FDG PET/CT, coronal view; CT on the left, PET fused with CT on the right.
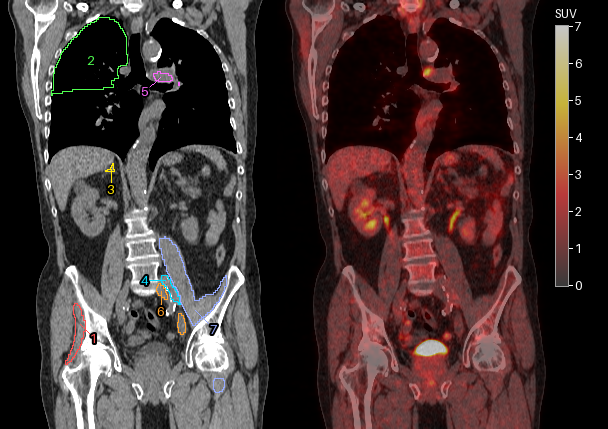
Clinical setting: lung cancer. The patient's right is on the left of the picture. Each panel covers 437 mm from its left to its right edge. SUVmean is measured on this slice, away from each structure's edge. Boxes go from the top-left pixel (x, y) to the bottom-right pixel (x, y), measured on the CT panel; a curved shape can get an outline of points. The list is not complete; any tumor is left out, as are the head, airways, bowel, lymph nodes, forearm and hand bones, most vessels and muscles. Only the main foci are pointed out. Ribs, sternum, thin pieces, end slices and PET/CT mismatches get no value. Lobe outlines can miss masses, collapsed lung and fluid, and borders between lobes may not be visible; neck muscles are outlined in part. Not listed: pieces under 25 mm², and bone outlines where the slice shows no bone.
The plane lies in the middle of the trunk.
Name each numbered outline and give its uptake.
1: right gluteus minimus, SUVmean 1.0
2: right upper lobe, SUVmean 0.3, well below the liver
3: right adrenal gland
4: left iliac artery, SUVmean 1.4, below the liver
5: pulmonary artery, SUVmean 1.0, below the liver
6: left iliac vein, SUVmean 0.9, below the liver
7: left iliopsoas, SUVmean 0.9
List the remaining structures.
Left adrenal gland: (159, 169) to (170, 190)
Urinary bladder: (139, 343) to (169, 357); peak above SUV 7, the top of the scale
Left kidney: (180, 217) to (197, 243); SUVmean 2.4, above the liver
Right kidney: (71, 184) to (104, 237); SUVmean 2.4, above the liver
Liver: (49, 146) to (113, 211); SUVmean 1.7
Left lower lobe: (149, 86) to (235, 168); SUVmean 0.3, well below the liver
Right lower lobe: (49, 86) to (141, 158); SUVmean 0.3, well below the liver
Left upper lobe: (151, 19) to (224, 104); SUVmean 0.3, well below the liver
Pancreas: (181, 180) to (199, 198); SUVmean 1.2, below the liver
Spleen: (183, 144) to (224, 168); SUVmean 1.4, below the liver
Stomach: (162, 152) to (181, 164); SUVmean 2.4, above the liver
Left atrium: (148, 111) to (152, 115)
Aorta: (127, 126) to (154, 205) and (143, 43) to (158, 59); SUVmean 1.4, below the liver
Right iliac vein: (115, 283) to (128, 323); SUVmean 1.2, below the liver
Portal and splenic vein: (176, 178) to (185, 184)
Left gluteus medius: (235, 287) to (254, 349); SUVmean 1.0
Right gluteus medius: (49, 277) to (71, 370); SUVmean 1.0
Left gluteus minimus: (224, 300) to (238, 353); SUVmean 0.9
Right iliopsoas: (79, 230) to (123, 317); SUVmean 0.9
Left ilium and acetabulum: outline (231, 266) (238, 268) (243, 280) (226, 303) (222, 319) (219, 322) (219, 334) (223, 342) (205, 344) (199, 349) (194, 349) (191, 352) (191, 362) (193, 364) (188, 366) (185, 362) (185, 352) (192, 330) (203, 318) (208, 316) (208, 313) (220, 301) (227, 286) (228, 272); SUVmean 1.3
Left pubic bone: (164, 380) to (172, 398); SUVmean 1.7
Right ilium and acetabulum: outline (68, 266) (73, 266) (76, 272) (83, 299) (103, 318) (111, 344) (116, 352) (120, 370) (115, 370) (114, 362) (111, 359) (110, 361) (100, 351) (84, 351) (82, 349) (82, 343) (86, 336) (86, 320) (70, 277) (65, 274) (65, 268); SUVmean 1.2
Right inferior pubic (ischiopubic) ramus: (133, 382) to (142, 400)
Sacrum: (134, 288) to (154, 295)
Left clavicle: (173, 0) to (180, 8)
Right clavicle: (77, 2) to (86, 10)
Left femur: (195, 343) to (227, 372); SUVmean 0.6
Right femur: (62, 348) to (110, 428); SUVmean 0.8
Right humerus: (25, 0) to (57, 18); SUVmean 0.5
Right scapula: outline (52, 15) (54, 15) (53, 20) (40, 34) (36, 43) (36, 48) (39, 52) (36, 77) (38, 106) (41, 114) (39, 119) (35, 113) (31, 80) (31, 58) (35, 44) (35, 19) (48, 19) and (64, 2) to (70, 10); SUVmean 1.2
Vertebrae (parts of six levels): (123, 0) to (141, 6) and (129, 9) to (135, 10) and (134, 210) to (138, 211) and (126, 217) to (151, 237) and (127, 238) to (157, 259) and (128, 262) to (158, 282); SUVmean 2.0
Right ribs: (86, 15) to (97, 23) and (65, 32) to (75, 40) and (54, 49) to (60, 57) and (49, 66) to (53, 74) and (46, 82) to (50, 91) and (45, 97) to (50, 106) and (45, 112) to (50, 123) and (45, 127) to (48, 138) and (44, 150) to (47, 162) and (45, 180) to (48, 190) and (51, 208) to (55, 216)
Left ribs: (172, 19) to (183, 25) and (197, 30) to (207, 36) and (213, 45) to (219, 53) and (222, 64) to (227, 70) and (225, 81) to (231, 89) and (228, 99) to (234, 108) and (230, 118) to (235, 130) and (237, 142) to (240, 153) and (238, 167) to (242, 173) and (237, 191) to (240, 198)
On PET there is increased uptake at (173, 212) to (180, 228), in or next to the left kidney (peak SUV 5.3 in this picture). Increased uptake in or close to the right kidney lies at (86, 214) to (89, 216), (90, 221) to (97, 228) and (107, 215) to (110, 224); brightest of these: peak SUV 5.6 in this picture.
Focal uptake in the chest, left of the midline, next to the pulmonary artery, at (145, 67) to (154, 76): peak SUV 5.5 in this picture. There is a focus of increased uptake in the lower neck, left of the midline, next to the spine (peak SUV 3.8 in this picture), at (140, 0) to (145, 8). A focus of increased uptake lies in the lower neck, near the midline, next to the spine, at (122, 6) to (127, 14); peak SUV 3.1 in this picture. At the edge of a vertebra, degenerative change or muscle can take up FDG; infection, inflammation or a tumor can look the same.